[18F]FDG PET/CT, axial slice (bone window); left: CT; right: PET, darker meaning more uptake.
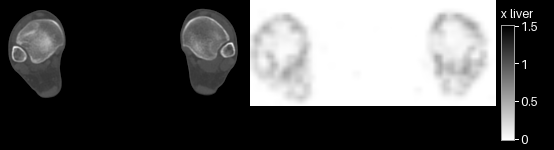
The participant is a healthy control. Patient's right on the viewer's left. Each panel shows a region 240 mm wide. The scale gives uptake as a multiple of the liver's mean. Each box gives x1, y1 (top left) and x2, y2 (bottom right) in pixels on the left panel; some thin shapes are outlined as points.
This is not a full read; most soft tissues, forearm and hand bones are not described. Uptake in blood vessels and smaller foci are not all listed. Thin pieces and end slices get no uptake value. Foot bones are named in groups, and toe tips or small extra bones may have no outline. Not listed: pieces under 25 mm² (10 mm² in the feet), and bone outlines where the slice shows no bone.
The slice passes through the ankles or feet.
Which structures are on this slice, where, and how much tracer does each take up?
| Structure | Location | Uptake |
|---|---|---|
| left fibula | x1=219 y1=41 x2=234 y2=57 | - |
| right fibula | x1=11 y1=44 x2=27 y2=62 | mean uptake 0.3 times the liver's |
| left tibia | x1=182 y1=16 x2=229 y2=60 | mean uptake 0.1 times the liver's |
| right tibia | x1=16 y1=19 x2=63 y2=63 | mean uptake 0.1 times the liver's |